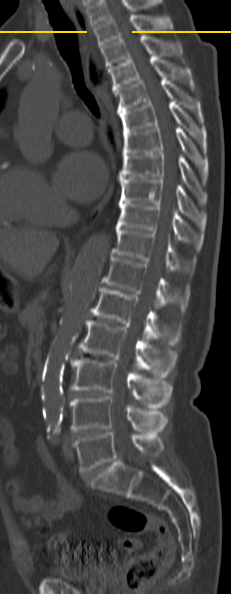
The yellow line on this side view shows where the following axial slice lies.
The slice is at T2.
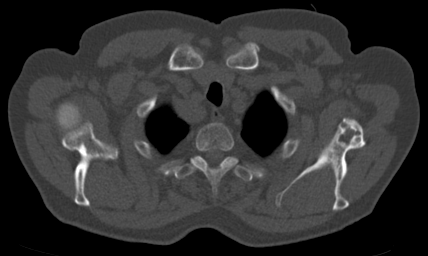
Transverse CT slice, bone window.
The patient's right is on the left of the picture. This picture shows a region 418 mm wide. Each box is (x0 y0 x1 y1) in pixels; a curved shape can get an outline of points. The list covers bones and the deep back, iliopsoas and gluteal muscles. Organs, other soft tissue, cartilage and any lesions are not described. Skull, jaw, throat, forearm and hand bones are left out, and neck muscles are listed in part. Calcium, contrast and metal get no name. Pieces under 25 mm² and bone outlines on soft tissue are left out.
| Structure | Location |
|---|---|
| T2 vertebra | (195 122 233 151) and outline 235,159 236,163 219,179 214,197 211,182 194,162 204,162 208,167 219,168 220,165 230,164 |
| part of T3 | (234 165 251 180) and (175 164 193 178) and (220 156 234 164) and (191 156 205 163) |
| left 1st rib | (271 87 294 114) |
| left 2nd rib | (281 141 297 157) |
| left 3rd rib | (251 168 263 176) |
| right 1st rib | (137 99 154 117) |
| right 2nd rib | (135 141 151 158) |
| right 3rd rib | (160 163 177 174) |
| left clavicle | (226 43 259 70) |
| right clavicle | (167 46 202 70) |
| right humerus | (54 101 85 133) |
| left scapula | outline 344,117 361,126 365,141 362,147 349,150 345,155 347,173 340,192 347,200 347,206 333,209 335,179 329,168 305,174 279,200 290,182 317,161 316,150 333,136 |
| right scapula | outline 84,120 91,124 100,140 112,144 118,151 115,158 96,159 89,165 84,181 88,205 74,200 73,175 80,154 66,148 61,140 64,133 |
| left deep back muscles | (221 176 253 204) |
| right deep back muscles | (174 175 207 203) |